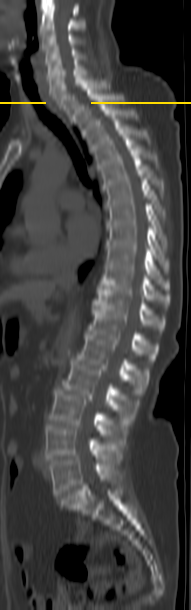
The yellow line on this side view shows where the following axial slice lies.
The line crosses the T1 vertebral body.
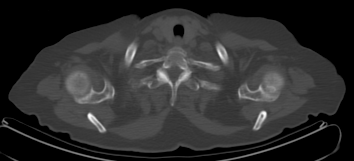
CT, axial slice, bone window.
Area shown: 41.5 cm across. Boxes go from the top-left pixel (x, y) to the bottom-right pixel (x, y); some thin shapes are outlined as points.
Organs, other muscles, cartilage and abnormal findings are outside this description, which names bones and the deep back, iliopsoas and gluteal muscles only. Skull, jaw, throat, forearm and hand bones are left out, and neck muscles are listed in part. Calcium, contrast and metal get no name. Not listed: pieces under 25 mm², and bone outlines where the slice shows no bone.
The part of C7 is at (168, 47) to (185, 55). The T1 vertebra is at outline (167, 56) (183, 58) (192, 69) (188, 78) (178, 85) (172, 105) (171, 87) (164, 78) (175, 82) (183, 70) (177, 65) (171, 65) (158, 71). The part of T2 is at (148, 72) to (165, 88) and (186, 79) to (198, 89). The left 1st rib is at (192, 60) to (218, 70). Left 2nd rib: (199, 81) to (218, 89). Right 1st rib: (135, 59) to (157, 68). Right 2nd rib at (139, 77) to (150, 85). Left clavicle: (217, 45) to (228, 65). The right clavicle is at (125, 44) to (135, 66). Left humerus at (259, 69) to (285, 96). Right humerus at (65, 69) to (93, 100). The left scapula is at (238, 82) to (277, 103) and (254, 110) to (267, 129). Right scapula: (76, 79) to (114, 105) and (87, 112) to (104, 131). Left deep back muscles: (178, 87) to (195, 106). Right deep back muscles: (151, 86) to (168, 106).